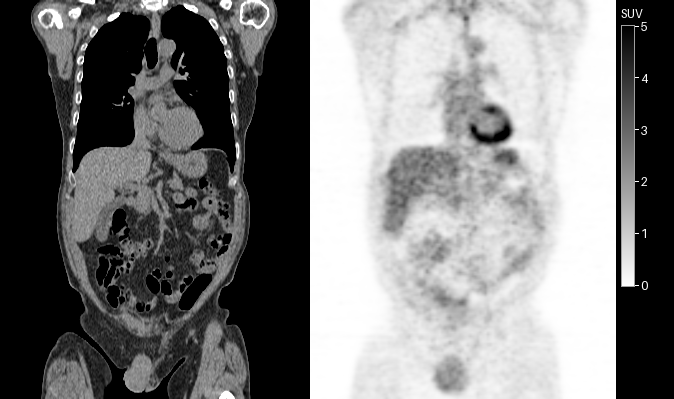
[18F]FDG PET/CT, coronal view; left: CT; right: PET, darker meaning more uptake.
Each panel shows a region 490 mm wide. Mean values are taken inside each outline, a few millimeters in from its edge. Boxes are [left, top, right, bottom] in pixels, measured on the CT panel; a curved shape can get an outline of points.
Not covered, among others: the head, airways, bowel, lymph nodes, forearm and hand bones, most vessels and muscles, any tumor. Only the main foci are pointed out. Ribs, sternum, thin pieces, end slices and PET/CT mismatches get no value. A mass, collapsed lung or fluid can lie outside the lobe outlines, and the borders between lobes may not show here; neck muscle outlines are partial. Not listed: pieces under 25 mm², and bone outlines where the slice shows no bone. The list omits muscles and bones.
The plane lies in the middle of the trunk.
Outlined structures:
Gallbladder: [96, 197, 123, 241]; SUVmean 0.9
Liver: [70, 144, 150, 241]; SUVmean 2.5
Left lower lobe: outline 229,112 232,141 234,142 232,169 229,162 230,157 221,147 216,147 215,145 202,145 193,149 191,147 198,140 206,139 216,122 221,119 221,116; SUVmean 0.4
Right lower lobe: [73, 126, 133, 169]; SUVmean 0.3
Right middle lobe: [77, 90, 132, 134]; SUVmean 0.5
Left upper lobe: [162, 6, 229, 138]; SUVmean 0.4
Right upper lobe: [82, 13, 148, 93]; SUVmean 0.4
Pancreas: [133, 189, 153, 213] and [169, 176, 183, 188]; SUVmean 2.0
Stomach: [164, 150, 206, 177]; SUVmean 2.2
Myocardium: outline 183,105 197,112 203,124 203,136 187,147 173,147 165,143 160,136 162,127 165,136 174,142 185,142 195,137 198,132 197,124 192,116 187,111 176,110 177,107 182,107; SUVmean 3.0
Left atrium: [149, 96, 164, 104] and [166, 109, 173, 115]
Right atrium: [132, 107, 159, 138]; SUVmean 1.9
Left ventricle: [162, 111, 197, 141]; SUVmean 3.0
Aorta: [158, 39, 175, 53] and [153, 107, 157, 113]; SUVmean 2.1
Inferior vena cava: [131, 133, 149, 149]; SUVmean 1.4
Portal and splenic vein: [115, 182, 149, 190] and [166, 178, 171, 183]; SUVmean 2.1
Pulmonary artery: [140, 67, 172, 89]; SUVmean 2.0